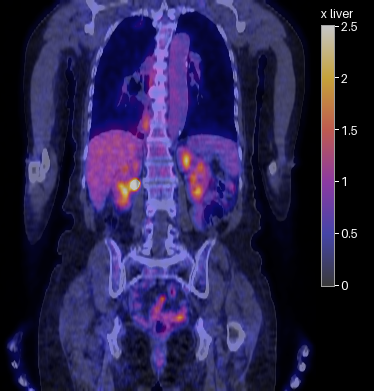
PET/CT with FDG, coronal reformat; PET fused with CT.
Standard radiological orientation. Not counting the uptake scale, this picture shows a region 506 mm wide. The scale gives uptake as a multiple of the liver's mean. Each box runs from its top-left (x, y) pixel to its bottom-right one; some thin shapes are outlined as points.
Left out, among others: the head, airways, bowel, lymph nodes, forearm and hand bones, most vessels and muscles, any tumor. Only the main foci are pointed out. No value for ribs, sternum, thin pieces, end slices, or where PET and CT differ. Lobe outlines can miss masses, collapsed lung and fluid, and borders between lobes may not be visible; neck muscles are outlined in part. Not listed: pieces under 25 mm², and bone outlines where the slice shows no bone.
The plane lies in the back part of the trunk.
Right adrenal gland: (138, 150) to (142, 155). The left kidney is at (176, 147) to (210, 202), mean uptake 1.4 times the liver's. The right kidney is at (112, 160) to (141, 209), mean uptake 1.5 times the liver's. Liver (86, 131) to (141, 209): here 1.0 times the whole liver's mean. Left lower lobe (180, 66) to (235, 140): mean uptake 0.3 times the liver's. Right lower lobe, (91, 56) to (148, 137), mean uptake 0.5 times the liver's. Left upper lobe (176, 13) to (232, 96): mean uptake 0.3 times the liver's. Right upper lobe, (97, 16) to (154, 71), mean uptake 0.3 times the liver's. Pancreas: (204, 156) to (209, 165). The spleen is at (187, 135) to (238, 174), mean uptake 0.7 times the liver's. The aorta is at (168, 34) to (188, 137), mean uptake 0.7 times the liver's. The pulmonary artery is at (191, 53) to (198, 62). The left deep back muscles are at (168, 0) to (183, 5). The right deep back muscles are at (143, 0) to (159, 8), mean uptake 0.4 times the liver's. The left gluteus maximus is at (241, 288) to (259, 334), mean uptake 0.3 times the liver's. Right gluteus maximus (61, 275) to (95, 387): mean uptake 0.3 times the liver's. The left gluteus medius is at (210, 244) to (243, 318), mean uptake 0.2 times the liver's. Right gluteus medius, (87, 241) to (107, 296), mean uptake 0.3 times the liver's. Left psoas, (177, 181) to (191, 230), mean uptake 0.2 times the liver's. The right psoas is at (131, 181) to (143, 230), mean uptake 0.3 times the liver's. Left ilium (190, 238) to (216, 296): mean uptake 0.5 times the liver's. The left ischium is at (195, 319) to (210, 359), mean uptake 0.3 times the liver's. The right ilium is at (104, 238) to (123, 296), mean uptake 0.6 times the liver's. The right hip bone is at (107, 316) to (120, 359), mean uptake 0.4 times the liver's. Sacrum, (122, 253) to (194, 290), mean uptake 0.4 times the liver's. Left femur (227, 322) to (244, 349): mean uptake 0.2 times the liver's. The left humerus is at (270, 163) to (275, 174). Right humerus (40, 150) to (49, 174): mean uptake 0.2 times the liver's. The left scapula is at outline (216, 0) (234, 0) (232, 5) (235, 9) (237, 21) (244, 22) (243, 30) (238, 30) (236, 27) (236, 16) (233, 9) (228, 8) (227, 5) (222, 5) (221, 2) (216, 2). The right scapula is at outline (86, 0) (93, 0) (99, 6) (106, 6) (107, 3) (118, 3) (118, 5) (109, 5) (108, 8) (98, 9) (93, 19) (93, 33) (87, 33) (85, 30) (86, 25) (90, 24) (92, 18) (91, 9). The vertebrae (parts of 16 levels) are at (161, 0) to (167, 12) and (168, 6) to (183, 18) and (144, 9) to (161, 18) and (157, 25) to (172, 40) and (155, 38) to (169, 52) and (155, 53) to (166, 65) and (156, 66) to (164, 77) and (159, 78) to (163, 83) and (154, 94) to (164, 105) and (151, 106) to (164, 124) and (147, 125) to (165, 140) and (146, 144) to (170, 159) and (143, 163) to (176, 180) and (144, 185) to (174, 202) and (146, 203) to (175, 215) and (142, 225) to (152, 237) and (168, 225) to (177, 237) and (166, 238) to (186, 255) and (131, 241) to (150, 252), mean uptake 0.7 times the liver's. Right ribs at (134, 9) to (144, 15) and (152, 22) to (156, 27) and (105, 25) to (115, 40) and (97, 50) to (101, 58) and (91, 66) to (96, 77) and (89, 84) to (93, 96) and (88, 103) to (91, 112) and (88, 119) to (90, 130) and (84, 147) to (87, 159) and (82, 178) to (84, 187). Left ribs at (184, 6) to (192, 12) and (219, 28) to (226, 40) and (229, 50) to (233, 62) and (233, 72) to (236, 80) and (234, 88) to (237, 99) and (234, 106) to (237, 115) and (235, 122) to (238, 134) and (238, 147) to (241, 159) and (239, 178) to (241, 187).
On PET there is increased uptake at (184, 156) to (188, 165), in or next to the left kidney (peak uptake 2.4 times the liver's mean). Increased uptake in or close to the right kidney lies at (120, 178) to (139, 196); peak above 2.5 times the liver's mean, the top of the scale.